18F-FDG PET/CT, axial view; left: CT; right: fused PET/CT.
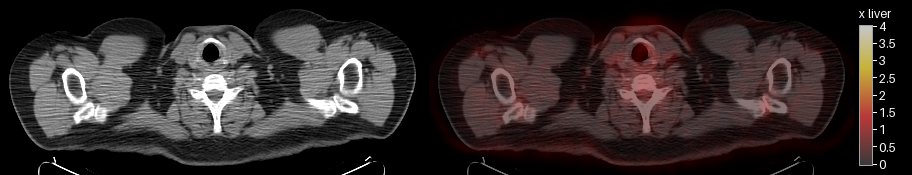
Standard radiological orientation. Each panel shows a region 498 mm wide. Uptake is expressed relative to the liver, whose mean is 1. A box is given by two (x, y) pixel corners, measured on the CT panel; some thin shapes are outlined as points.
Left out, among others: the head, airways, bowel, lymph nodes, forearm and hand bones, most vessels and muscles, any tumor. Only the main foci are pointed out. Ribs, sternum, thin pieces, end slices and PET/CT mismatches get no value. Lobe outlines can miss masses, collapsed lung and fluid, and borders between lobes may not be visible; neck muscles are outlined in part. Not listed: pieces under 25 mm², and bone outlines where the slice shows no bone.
The slice passes through the lower neck.
[{"structure": "right thyroid lobe", "location": "(189, 57)-(195, 67)"}, {"structure": "left deep back muscles (part)", "location": "(223, 105)-(245, 131)", "uptake": "mean uptake 0.3 times the liver's"}, {"structure": "right deep back muscles (part)", "location": "(182, 105)-(208, 131)", "uptake": "mean uptake 0.3 times the liver's"}, {"structure": "left clavicle", "location": "(310, 100)-(335, 114)"}, {"structure": "right clavicle", "location": "(95, 107)-(105, 118)"}, {"structure": "left humerus", "location": "(339, 57)-(361, 97)", "uptake": "mean uptake 0.3 times the liver's"}, {"structure": "right humerus", "location": "(63, 67)-(89, 108)", "uptake": "mean uptake 0.3 times the liver's"}, {"structure": "left scapula", "location": "(334, 94)-(356, 112)"}, {"structure": "right scapula", "location": "(75, 104)-(95, 121)"}, {"structure": "cervical vertebrae (parts of two levels)", "location": "(205, 74)-(223, 87) and outline (223, 82) (228, 89) (242, 89) (220, 110) (220, 130) (215, 132) (210, 108) (189, 90) (203, 91) (211, 102) (216, 103) (224, 94) (223, 90) (217, 88) and (203, 83)-(211, 90)"}]